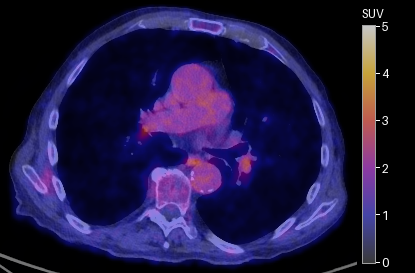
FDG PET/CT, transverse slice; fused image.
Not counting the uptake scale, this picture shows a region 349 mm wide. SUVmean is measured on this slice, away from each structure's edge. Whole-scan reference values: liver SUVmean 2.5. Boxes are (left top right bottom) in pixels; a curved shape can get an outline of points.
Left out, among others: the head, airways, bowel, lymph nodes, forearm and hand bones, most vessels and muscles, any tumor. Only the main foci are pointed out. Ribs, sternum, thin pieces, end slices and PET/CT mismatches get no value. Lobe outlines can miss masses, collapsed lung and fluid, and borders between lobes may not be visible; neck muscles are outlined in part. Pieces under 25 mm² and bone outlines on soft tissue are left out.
Thoracic level.
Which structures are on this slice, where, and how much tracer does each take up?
[{"structure": "left lower lobe", "location": "(197 159 306 242)", "uptake": "SUVmean 0.5, well below the liver"}, {"structure": "right lower lobe", "location": "(57 131 186 224)", "uptake": "SUVmean 0.5, well below the liver"}, {"structure": "right middle lobe", "location": "(57 102 110 138)", "uptake": "SUVmean 0.3, well below the liver"}, {"structure": "left upper lobe", "location": "(217 39 320 193)", "uptake": "SUVmean 0.5, well below the liver"}, {"structure": "right upper lobe", "location": "(64 29 220 141)", "uptake": "SUVmean 0.4, well below the liver"}, {"structure": "aorta", "location": "(173 63 210 99) and (191 162 221 193)", "uptake": "SUVmean 2.1, below the liver"}, {"structure": "pulmonary artery", "location": "(149 91 229 131) and (241 158 251 173)", "uptake": "SUVmean 2.1, below the liver"}, {"structure": "left deep back muscles", "location": "(171 231 205 250)", "uptake": "SUVmean 1.0"}, {"structure": "right deep back muscles", "location": "(119 226 161 245)", "uptake": "SUVmean 1.0"}, {"structure": "left scapula", "location": "outline 332,200 335,200 335,204 329,211 308,224 296,228 300,223 307,220 322,203"}, {"structure": "right scapula", "location": "(22 165 46 192)"}, {"structure": "sternum", "location": "(187 18 224 34)"}, {"structure": "vertebra", "location": "(150 169 197 237)", "uptake": "SUVmean 1.7"}, {"structure": "right ribs", "location": "(67 62 84 86) and (49 111 57 129) and (48 143 57 165) and (53 178 64 200) and (140 210 149 218) and (67 215 90 233)"}, {"structure": "left ribs", "location": "(267 46 287 64) and (313 102 324 126) and (321 146 328 166) and (306 184 318 203) and (271 219 293 239) and outline 209,231 221,240 243,250 241,252 230,252 218,247 206,238 206,234"}]